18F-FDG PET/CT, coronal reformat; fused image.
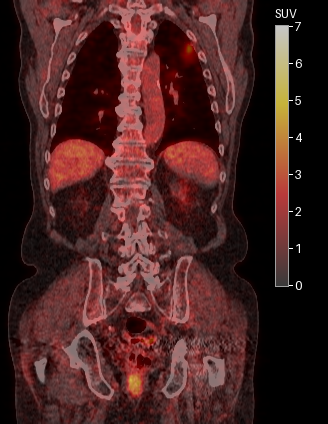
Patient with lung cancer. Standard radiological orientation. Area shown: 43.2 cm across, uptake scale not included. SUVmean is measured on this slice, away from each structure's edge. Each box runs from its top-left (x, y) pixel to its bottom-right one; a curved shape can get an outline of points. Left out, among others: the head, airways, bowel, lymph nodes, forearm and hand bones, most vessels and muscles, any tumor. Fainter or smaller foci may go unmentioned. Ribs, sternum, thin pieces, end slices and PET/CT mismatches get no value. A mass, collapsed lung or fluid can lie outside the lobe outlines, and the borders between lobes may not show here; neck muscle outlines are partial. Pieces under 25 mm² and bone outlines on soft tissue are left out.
The plane lies in the back part of the trunk.
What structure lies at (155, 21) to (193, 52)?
Left upper lobe, SUVmean 0.7.
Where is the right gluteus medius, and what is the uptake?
At (32, 263) to (86, 342); SUVmean 1.0.
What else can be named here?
Vertebrae (parts of 17 levels): (126, 0) to (145, 8) and (109, 4) to (133, 18) and (137, 4) to (161, 20) and (122, 19) to (147, 37) and (123, 38) to (147, 53) and (121, 51) to (145, 68) and (120, 68) to (140, 83) and (122, 83) to (139, 97) and (119, 96) to (139, 112) and (119, 111) to (141, 125) and (113, 126) to (143, 142) and (111, 144) to (149, 160) and (109, 163) to (152, 183) and (110, 184) to (147, 205) and (138, 204) to (149, 219) and (112, 208) to (123, 220) and (115, 221) to (154, 256) and (138, 227) to (140, 232) and (156, 229) to (166, 237) and (101, 233) to (109, 239) and (150, 244) to (154, 254) and (118, 246) to (124, 256) and (159, 250) to (169, 258) and (122, 253) to (152, 275) and outline (155, 263) (157, 263) (158, 265) (158, 273) (153, 273) (151, 276) (152, 279) (150, 282) (148, 282) (146, 279) (144, 279) (141, 272) (143, 272) (144, 274) (151, 274) (155, 269) and (118, 266) to (121, 273) and (120, 274) to (135, 284); SUVmean 1.8
Right clavicle: (71, 0) to (80, 1)
Left hip bone: (161, 338) to (188, 397); SUVmean 0.7
Aorta: (141, 53) to (165, 142); SUVmean 2.0
Left lower lobe: (155, 39) to (218, 153); SUVmean 0.8 away from the focus
Right deep back muscles: (106, 255) to (117, 264) and (110, 0) to (125, 5)
Left kidney: (171, 184) to (184, 200)
Left ribs: (164, 8) to (174, 16) and (149, 21) to (155, 31) and (187, 30) to (196, 40) and (148, 34) to (152, 42) and (199, 51) to (205, 63) and (203, 69) to (210, 80) and (208, 86) to (215, 97) and (211, 101) to (217, 113) and (216, 122) to (220, 132) and (218, 144) to (223, 155) and (220, 171) to (225, 181) and (211, 204) to (215, 213)
Left deep back muscles: (146, 0) to (157, 3)
Spleen: (164, 141) to (218, 187); SUVmean 2.2
Left scapula: outline (210, 13) (214, 13) (215, 15) (214, 31) (218, 43) (218, 48) (220, 49) (224, 61) (226, 62) (227, 68) (229, 69) (234, 86) (234, 102) (231, 112) (229, 113) (226, 112) (225, 108) (227, 81) (219, 57) (216, 39) (209, 26) (206, 23) (199, 22) (200, 15) (209, 15); SUVmean 0.9
Right ribs: (100, 9) to (105, 16) and (112, 21) to (120, 27) and (119, 32) to (123, 40) and (75, 34) to (85, 44) and (67, 53) to (74, 65) and (61, 71) to (67, 82) and (57, 88) to (63, 98) and (54, 105) to (60, 117) and (51, 124) to (55, 136) and (45, 150) to (49, 162) and (43, 178) to (48, 188) and (49, 206) to (53, 217)
Left gluteus medius: (189, 263) to (231, 337); SUVmean 1.1
Right lower lobe: (51, 60) to (119, 155); SUVmean 0.7
Right femur: (35, 358) to (45, 382)
Right gluteus maximus: (46, 407) to (56, 423) and (23, 311) to (29, 333); SUVmean 0.5
Left ilium: (171, 255) to (192, 322); SUVmean 1.2
Left psoas: (152, 189) to (163, 220)
Right psoas: (97, 195) to (111, 230); SUVmean 0.7
Sacrum: (147, 276) to (171, 318) and (103, 280) to (129, 318) and (125, 295) to (150, 310); SUVmean 1.1
Left femur: (203, 355) to (223, 387); SUVmean 0.6
Left gluteus maximus: (228, 319) to (243, 363) and (216, 413) to (219, 421); SUVmean 0.9
Right scapula: outline (54, 17) (59, 17) (64, 21) (69, 19) (70, 23) (59, 30) (53, 43) (48, 80) (43, 88) (47, 103) (47, 115) (44, 117) (40, 110) (39, 99) (42, 86) (46, 80) (51, 47) (55, 37); SUVmean 1.0
Right ilium, acetabulum and ischium: outline (85, 257) (97, 259) (100, 263) (102, 318) (97, 320) (95, 324) (87, 325) (86, 329) (96, 347) (100, 374) (105, 379) (105, 382) (113, 388) (110, 399) (103, 399) (90, 389) (85, 371) (71, 367) (70, 358) (62, 348) (70, 345) (73, 338) (85, 327) (82, 315) (87, 289) (89, 288) (89, 263) (85, 260); SUVmean 1.0
Right upper lobe: (71, 23) to (116, 78); SUVmean 0.6
Liver: (49, 139) to (102, 192); SUVmean 2.6
A focus of increased uptake lies at the edge of the left lower lobe, at (188, 47) to (190, 52); peak SUV 3.9 in this picture.
Further areas of uptake in the abdomen or pelvis: (129, 377) to (133, 387) and (136, 381) to (138, 385); brightest of these: peak SUV 4.6 in this picture.